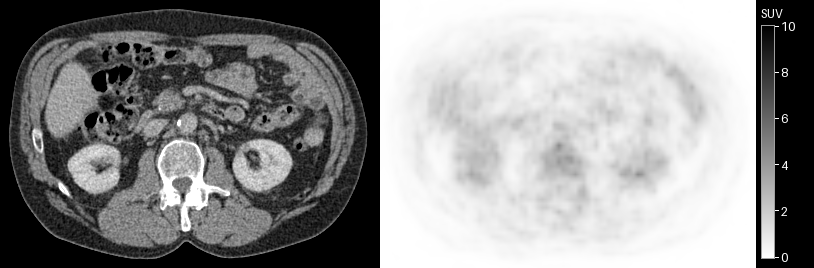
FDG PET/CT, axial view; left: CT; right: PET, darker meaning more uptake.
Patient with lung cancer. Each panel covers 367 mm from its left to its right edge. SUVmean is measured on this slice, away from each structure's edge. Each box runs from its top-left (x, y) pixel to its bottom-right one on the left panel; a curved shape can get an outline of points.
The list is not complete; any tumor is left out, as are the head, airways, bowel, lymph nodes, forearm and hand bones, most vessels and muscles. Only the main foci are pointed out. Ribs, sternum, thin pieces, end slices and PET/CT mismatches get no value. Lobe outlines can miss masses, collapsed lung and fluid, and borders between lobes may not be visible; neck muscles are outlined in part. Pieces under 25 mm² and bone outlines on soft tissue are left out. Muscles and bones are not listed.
Abdomen.
[{"structure": "left kidney", "location": "(232, 139) to (291, 191)", "uptake": "SUVmean 2.2"}, {"structure": "right kidney", "location": "(68, 144) to (119, 192)", "uptake": "SUVmean 2.1"}, {"structure": "liver", "location": "(45, 61) to (97, 137)", "uptake": "SUVmean 1.8"}, {"structure": "pancreas", "location": "(154, 90) to (184, 111)", "uptake": "SUVmean 1.0"}, {"structure": "aorta", "location": "(177, 113) to (198, 132)", "uptake": "SUVmean 1.6"}, {"structure": "inferior vena cava", "location": "(143, 119) to (165, 135)", "uptake": "SUVmean 1.5"}]